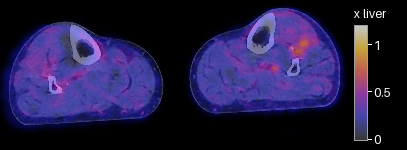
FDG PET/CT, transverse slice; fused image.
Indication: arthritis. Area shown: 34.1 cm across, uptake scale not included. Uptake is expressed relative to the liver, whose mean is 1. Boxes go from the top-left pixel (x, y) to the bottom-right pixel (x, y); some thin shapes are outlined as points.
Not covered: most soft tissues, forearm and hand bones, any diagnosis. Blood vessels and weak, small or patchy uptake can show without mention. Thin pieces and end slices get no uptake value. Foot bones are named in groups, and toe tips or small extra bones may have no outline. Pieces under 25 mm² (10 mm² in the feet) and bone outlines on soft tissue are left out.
Lower legs.
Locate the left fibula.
At (288, 58) to (299, 75).
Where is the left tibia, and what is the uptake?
At (248, 12) to (276, 54); mean uptake 0.1 times the liver's.
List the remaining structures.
Right tibia: (68, 24) to (99, 64); mean uptake 0.2 times the liver's
Right fibula: (48, 75) to (61, 92)